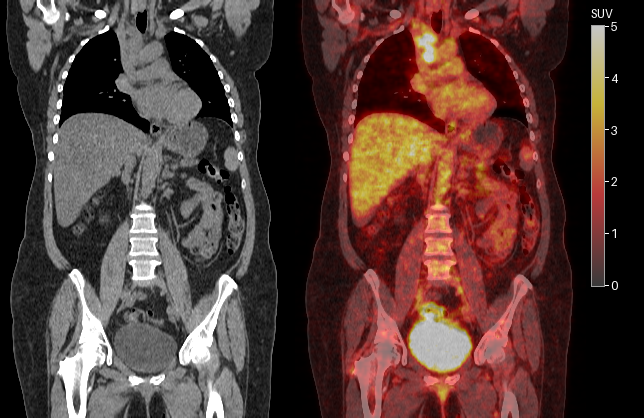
PET/CT with FDG, coronal view; left: CT; right: fused PET/CT.
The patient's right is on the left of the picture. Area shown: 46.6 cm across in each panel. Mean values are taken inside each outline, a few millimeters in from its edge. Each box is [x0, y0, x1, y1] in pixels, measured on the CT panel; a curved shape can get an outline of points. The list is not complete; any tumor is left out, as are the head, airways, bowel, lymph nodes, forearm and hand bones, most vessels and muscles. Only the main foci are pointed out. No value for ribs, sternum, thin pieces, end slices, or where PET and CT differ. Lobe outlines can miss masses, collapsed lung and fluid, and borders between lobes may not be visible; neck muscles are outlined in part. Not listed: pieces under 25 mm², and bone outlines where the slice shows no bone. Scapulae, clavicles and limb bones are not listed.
The plane lies in the middle of the trunk.
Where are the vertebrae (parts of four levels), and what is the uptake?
At [136, 202, 149, 209] and [130, 214, 155, 231] and [130, 238, 157, 254] and [130, 261, 160, 278]; mean SUV 2.5.
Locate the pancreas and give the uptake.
At [179, 157, 197, 166]; mean SUV 2.1.
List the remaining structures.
Left ventricle: [167, 92, 192, 115]; mean SUV 2.5
IVC: outline 134,127 140,129 143,134 136,141 134,164 130,171 129,179 126,181 122,172 and [140, 114, 146, 117]
Upper lobe of the right lung: [64, 32, 121, 87]; mean SUV 0.7
Right gluteus medius: [48, 277, 74, 361]; mean SUV 0.8
Left gluteus medius: [226, 292, 242, 350]; mean SUV 0.8
Left pelvic bone: outline 224,274 234,281 236,288 233,288 225,296 220,306 211,332 211,344 209,346 198,344 190,354 188,363 182,365 179,361 179,351 185,339 196,329 215,305 219,293 219,279 and [150, 373, 163, 385]; mean SUV 1.4
Portal or splenic vein: [171, 163, 176, 168]
Spleen: [224, 146, 237, 170]
Lower lobe of the left lung: outline 198,112 200,112 201,114 211,114 212,112 217,112 218,114 229,114 231,125 223,117 218,117 217,115 197,115
Right iliopsoas muscle: [83, 223, 127, 323]; mean SUV 1.2
Left adrenal: [161, 163, 173, 179]
Liver: [53, 112, 133, 226] and [136, 135, 146, 155]; mean SUV 3.1
Left iliac or femoral vein: [154, 274, 166, 291] and [172, 304, 178, 320]; mean SUV 2.0
Left gluteus minimus: [215, 307, 227, 353]; mean SUV 1.1
Lower lobe of the right lung: outline 65,101 90,101 91,103 105,103 114,107 124,105 129,101 139,118 139,123 141,124 146,120 148,128 144,130 141,126 108,111 75,111 67,115 59,123 62,103; mean SUV 0.8
Right gluteus minimus: outline 77,306 80,306 80,312 82,313 82,327 76,342 68,350 64,351 65,345 74,329; mean SUV 1.1
Left atrium: [135, 84, 174, 115]; mean SUV 2.6
Left ribs: [174, 28, 184, 33] and [196, 39, 202, 46] and [210, 54, 214, 61] and [218, 71, 222, 78] and [224, 84, 228, 91] and [228, 99, 233, 106] and [231, 112, 236, 121] and [235, 131, 237, 140] and [238, 152, 242, 160] and [241, 180, 244, 186]
Stomach with its contents: [163, 122, 207, 156]; mean SUV 1.2
Right iliac or femoral vein: [120, 287, 126, 297]
Left iliopsoas muscle: outline 163,232 167,234 171,243 176,247 183,264 190,305 195,306 196,302 213,287 216,287 218,292 211,310 192,331 188,331 179,311 175,308 171,294 166,286 160,248 160,238; mean SUV 1.2
Middle lobe of the right lung: [63, 84, 129, 106]; mean SUV 0.8
Pulmonary artery: [135, 60, 166, 80]; mean SUV 2.6
Right pelvic bone: outline 74,268 78,270 82,277 82,293 85,303 96,317 96,320 99,321 111,349 110,365 106,361 106,354 104,355 103,351 97,346 81,346 79,342 79,337 83,331 83,306 81,305 78,291 69,276 and [128, 375, 143, 385]; mean SUV 1.3
Heart muscle: outline 179,84 188,86 195,92 201,101 201,106 195,115 187,121 174,123 173,121 168,121 167,116 183,116 193,108 193,99 186,93 175,89; mean SUV 1.8
Aorta: [142, 146, 160, 196] and [139, 43, 162, 63]; mean SUV 2.8
Upper lobe of the left lung: [165, 32, 228, 113]; mean SUV 0.7
Right ribs: [98, 26, 108, 33] and [81, 39, 87, 46] and [69, 56, 73, 63] and [62, 71, 66, 78] and [58, 84, 62, 91] and [57, 99, 61, 108] and [53, 114, 58, 123] and [53, 133, 56, 141] and [48, 152, 52, 160] and [48, 172, 50, 181]
A focus of increased uptake lies in the chest, near the midline, at [122, 34, 139, 61]; peak above the display maximum of SUV 5.
There is increased uptake at [114, 307, 174, 370], [133, 304, 139, 306] and [144, 307, 146, 310] (brightest of these: peak above the display maximum of SUV 5).